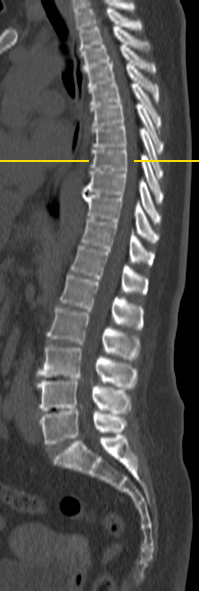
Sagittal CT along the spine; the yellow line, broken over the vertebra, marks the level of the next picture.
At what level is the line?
The slice is at T8.
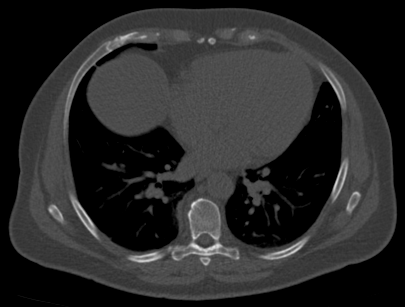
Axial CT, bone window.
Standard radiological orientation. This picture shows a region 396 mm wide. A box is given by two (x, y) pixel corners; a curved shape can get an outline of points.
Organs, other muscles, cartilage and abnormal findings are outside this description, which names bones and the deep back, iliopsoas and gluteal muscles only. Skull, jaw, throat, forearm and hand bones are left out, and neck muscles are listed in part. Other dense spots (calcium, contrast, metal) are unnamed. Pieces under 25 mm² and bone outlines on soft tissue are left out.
Labeled structures:
Part of T7: (201, 257)-(209, 264)
T8 vertebra: (172, 199)-(238, 259)
Left 6th rib: (321, 66)-(346, 110)
Left 7th rib: (330, 159)-(346, 202)
Left 8th rib: (259, 237)-(308, 259)
Right 6th rib: outline (108, 42) (111, 42) (113, 49) (90, 66) (75, 88) (67, 111) (64, 138) (65, 103) (71, 82) (82, 63)
Right 7th rib: outline (70, 194) (89, 217) (100, 239) (96, 238) (79, 218) (71, 202)
Right 8th rib: (128, 246)-(176, 261)
Left scapula: (346, 192)-(359, 213)
Right scapula: (49, 205)-(63, 223)
Left deep back muscles: (212, 257)-(254, 275)
Right deep back muscles: (153, 257)-(200, 276)